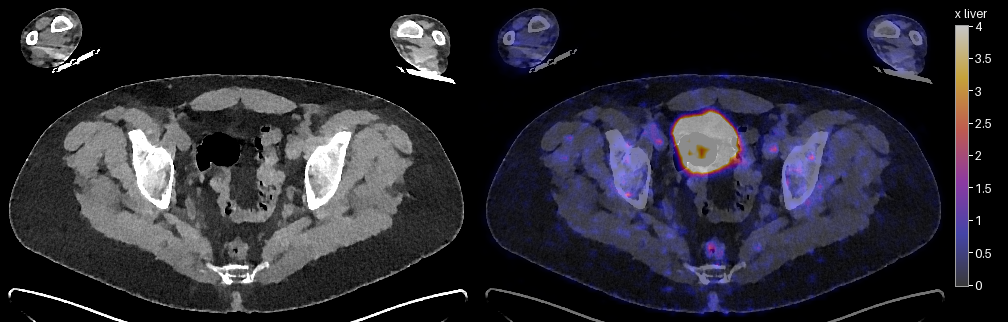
18F-FDG PET/CT, axial slice; left: CT; right: fused PET/CT.
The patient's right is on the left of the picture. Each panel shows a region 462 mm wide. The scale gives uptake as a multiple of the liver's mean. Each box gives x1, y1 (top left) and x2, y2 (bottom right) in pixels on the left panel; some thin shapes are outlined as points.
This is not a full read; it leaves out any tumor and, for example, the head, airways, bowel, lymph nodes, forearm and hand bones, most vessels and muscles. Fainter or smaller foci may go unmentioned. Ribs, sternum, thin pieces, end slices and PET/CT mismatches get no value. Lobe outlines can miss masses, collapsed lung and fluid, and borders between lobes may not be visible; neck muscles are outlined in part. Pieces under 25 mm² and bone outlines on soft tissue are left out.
Pelvic level.
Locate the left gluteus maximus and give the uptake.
Outline 389,201 393,201 393,214 387,227 332,248 288,276 269,274 272,266 292,246 320,224 353,217 363,209; mean uptake 0.2 times the liver's.
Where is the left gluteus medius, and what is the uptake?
At x1=329 y1=138 x2=402 y2=214; mean uptake 0.3 times the liver's.
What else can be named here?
Right ilium and acetabulum: x1=130 y1=131 x2=174 y2=209; mean uptake 0.6 times the liver's
Right gluteus maximus: outline 84,197 159,224 185,243 210,272 210,277 201,280 189,276 151,251 98,230 84,214; mean uptake 0.2 times the liver's
Left external iliac vein: x1=286 y1=134 x2=302 y2=159; mean uptake 0.9 times the liver's
Sacrum: x1=209 y1=263 x2=267 y2=284; mean uptake 0.2 times the liver's
Right external iliac or femoral artery: x1=167 y1=121 x2=179 y2=133
Left external iliac or femoral artery: x1=300 y1=123 x2=310 y2=137
Left iliopsoas: outline 341,112 352,112 359,122 354,127 337,131 327,142 318,143 306,153 304,146 309,137; mean uptake 0.2 times the liver's
Left gluteus minimus: outline 361,132 370,135 362,171 347,193 334,199 348,170 355,138; mean uptake 0.4 times the liver's
Left ilium and acetabulum: x1=305 y1=131 x2=349 y2=209; mean uptake 0.6 times the liver's
Right iliopsoas: x1=124 y1=111 x2=174 y2=150; mean uptake 0.3 times the liver's
Right gluteus medius: x1=69 y1=138 x2=119 y2=205; mean uptake 0.3 times the liver's
Right external iliac or femoral vein: x1=175 y1=129 x2=190 y2=151; mean uptake 1.1 times the liver's
Right gluteus minimus: x1=104 y1=134 x2=142 y2=197; mean uptake 0.4 times the liver's
Further areas of uptake in the abdomen or pelvis: x1=194 y1=110 x2=264 y2=174; peak over 4 x liver, where the scale ends.